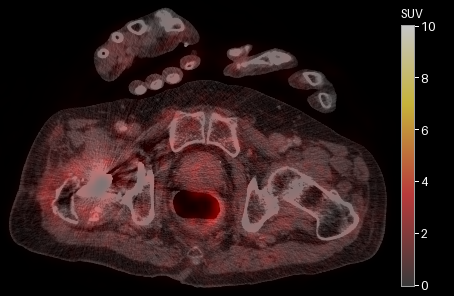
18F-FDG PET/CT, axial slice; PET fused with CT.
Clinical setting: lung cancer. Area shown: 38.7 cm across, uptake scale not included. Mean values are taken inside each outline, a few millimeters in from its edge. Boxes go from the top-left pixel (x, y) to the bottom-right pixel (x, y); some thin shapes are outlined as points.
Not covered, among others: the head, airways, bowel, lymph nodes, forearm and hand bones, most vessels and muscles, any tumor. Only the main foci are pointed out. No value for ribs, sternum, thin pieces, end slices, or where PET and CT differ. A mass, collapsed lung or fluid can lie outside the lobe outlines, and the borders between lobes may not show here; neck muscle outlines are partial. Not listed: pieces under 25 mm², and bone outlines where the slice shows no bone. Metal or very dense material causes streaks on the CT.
Pelvic level.
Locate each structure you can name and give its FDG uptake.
Structures:
Left femoral artery: (290, 137) to (299, 143)
Right femoral artery: (116, 121) to (125, 131)
Left femoral vein: (270, 134) to (285, 145)
Right femoral vein: (128, 123) to (139, 133)
Left gluteus maximus: (210, 243) to (332, 271); SUVmean 1.0
Right gluteus maximus: (53, 224) to (173, 265); SUVmean 0.9
Left iliopsoas: (299, 147) to (330, 180); SUVmean 0.9
Right iliopsoas: (85, 129) to (110, 148); SUVmean 1.0
Left acetabulum and ischium: (242, 175) to (278, 231); SUVmean 0.9
Left pubic bone: (206, 114) to (239, 156); SUVmean 1.3
Right hip bone: (117, 161) to (153, 225); SUVmean 1.1
Right pubic bone: (166, 111) to (204, 151); SUVmean 1.5
Coccyx or lowest sacrum: (191, 254) to (201, 263)
Left femur: (265, 165) to (358, 240); SUVmean 0.7
Right femur: (53, 169) to (113, 223); SUVmean 1.2